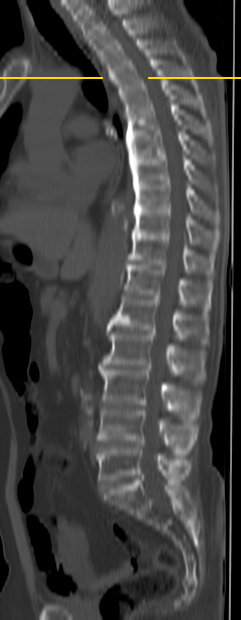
The yellow line on this side view shows where the following axial slice lies.
The slice is at T4.
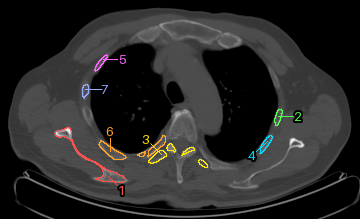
Axial CT, bone window.
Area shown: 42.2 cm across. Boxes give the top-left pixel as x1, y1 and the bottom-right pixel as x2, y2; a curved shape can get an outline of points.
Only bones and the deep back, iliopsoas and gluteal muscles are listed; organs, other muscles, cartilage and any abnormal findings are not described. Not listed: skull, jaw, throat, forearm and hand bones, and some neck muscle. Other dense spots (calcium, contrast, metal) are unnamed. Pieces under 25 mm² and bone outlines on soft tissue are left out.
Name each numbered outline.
1: right scapula
2: left 3rd rib
3: T5 vertebra
4: left 4th rib
5: right 2nd rib
6: right 5th rib
7: right 3rd rib
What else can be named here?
T4 vertebra: x1=167 y1=113 x2=196 y2=142 and x1=176 y1=151 x2=194 y2=182
Left 1st rib: x1=232 y1=37 x2=241 y2=46
Left 2nd rib: x1=269 y1=68 x2=278 y2=88
Left 5th rib: outline 198,146 213,160 232,165 232,169 211,168
Right 1st rib: x1=136 y1=38 x2=147 y2=42
Right 4th rib: x1=82 y1=108 x2=91 y2=125
Sternum: x1=160 y1=20 x2=219 y2=42
Left scapula: outline 292,137 300,140 303,146 291,148 277,165 257,172 251,178 254,187 242,188 231,185 234,181 244,180 253,173 278,162 285,155
Left deep back muscles: x1=183 y1=159 x2=206 y2=179
Right deep back muscles: x1=149 y1=158 x2=174 y2=179